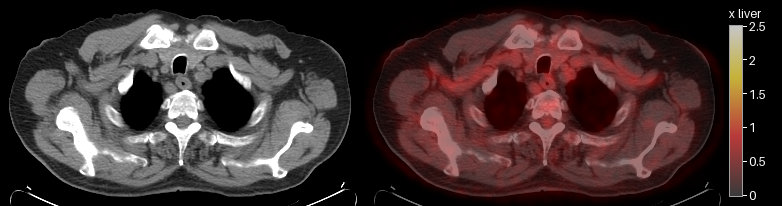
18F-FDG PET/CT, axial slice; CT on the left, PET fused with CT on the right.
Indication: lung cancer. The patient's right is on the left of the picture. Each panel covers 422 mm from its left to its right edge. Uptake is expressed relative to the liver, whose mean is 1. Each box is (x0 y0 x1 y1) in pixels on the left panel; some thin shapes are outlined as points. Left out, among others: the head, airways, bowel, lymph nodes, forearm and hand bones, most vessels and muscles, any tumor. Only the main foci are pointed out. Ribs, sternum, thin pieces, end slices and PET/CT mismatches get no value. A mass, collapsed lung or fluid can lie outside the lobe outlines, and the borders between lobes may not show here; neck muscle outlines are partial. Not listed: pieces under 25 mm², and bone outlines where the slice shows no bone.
Lower neck and top of the chest.
On this slice:
Left upper lobe: (204 68 250 130); mean uptake 0.2 times the liver's
Right upper lobe: (122 73 160 129); mean uptake 0.3 times the liver's
Left thyroid lobe: (181 49 202 68)
Right thyroid lobe: (159 48 180 65)
Left deep back muscles: (187 137 212 164); mean uptake 0.3 times the liver's
Right deep back muscles: (152 134 176 164); mean uptake 0.3 times the liver's
Left clavicle: (193 31 218 49); mean uptake 0.5 times the liver's
Right clavicle: (140 25 169 48); mean uptake 0.3 times the liver's
Left scapula: outline 299,120 309,123 311,130 297,133 280,157 279,164 286,171 284,175 274,175 268,164 231,167 232,159 248,161 272,157 286,143 292,125
Right scapula: outline 67,107 77,111 89,139 98,149 136,156 139,160 121,161 96,155 92,159 93,174 81,172 84,160 74,146 73,135 57,126 59,112; mean uptake 0.4 times the liver's
Sternum: (188 35 193 41) and (171 37 177 41)
Vertebrae (parts of three levels): (174 91 193 97) and (168 98 197 118) and (168 123 175 126) and (190 123 197 127) and outline 167,124 179,130 199,125 199,128 186,142 181,154 181,164 178,140 167,130 165,126 and (150 132 164 142) and (200 132 214 144); mean uptake 0.7 times the liver's
Right ribs: (118 73 131 93) and (163 99 168 108) and (107 107 121 126) and (130 134 148 142)
Left ribs: (230 65 249 88) and (197 100 203 109) and (251 104 264 125) and (214 131 250 145)